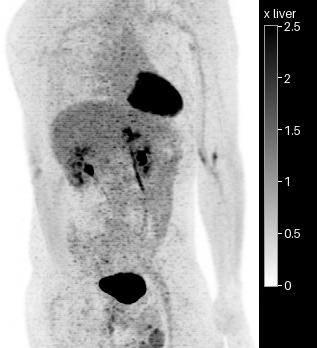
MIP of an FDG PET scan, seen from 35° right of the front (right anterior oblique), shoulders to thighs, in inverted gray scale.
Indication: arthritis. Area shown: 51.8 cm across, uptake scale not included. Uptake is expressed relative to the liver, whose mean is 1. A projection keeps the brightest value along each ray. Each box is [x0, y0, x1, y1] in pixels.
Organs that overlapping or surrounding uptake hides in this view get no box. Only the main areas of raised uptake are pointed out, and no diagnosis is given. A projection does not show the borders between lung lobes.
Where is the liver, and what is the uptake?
At [49, 98, 179, 184]; projected value about 1.3 x the liver's mean.
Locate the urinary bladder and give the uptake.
At [97, 272, 148, 305]; peak above 2.5 times the liver's mean, the top of the scale.
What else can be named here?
Right kidney: [61, 136, 103, 189]; peak above 2.5 times the liver's mean, the top of the scale
Left kidney: [117, 118, 159, 180]; peak above 2.5 times the liver's mean, the top of the scale
Heart: [104, 57, 184, 120]; peak above 2.5 times the liver's mean, the top of the scale